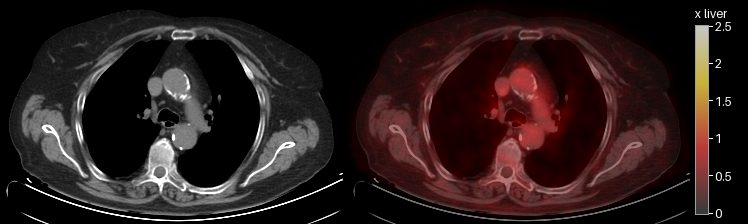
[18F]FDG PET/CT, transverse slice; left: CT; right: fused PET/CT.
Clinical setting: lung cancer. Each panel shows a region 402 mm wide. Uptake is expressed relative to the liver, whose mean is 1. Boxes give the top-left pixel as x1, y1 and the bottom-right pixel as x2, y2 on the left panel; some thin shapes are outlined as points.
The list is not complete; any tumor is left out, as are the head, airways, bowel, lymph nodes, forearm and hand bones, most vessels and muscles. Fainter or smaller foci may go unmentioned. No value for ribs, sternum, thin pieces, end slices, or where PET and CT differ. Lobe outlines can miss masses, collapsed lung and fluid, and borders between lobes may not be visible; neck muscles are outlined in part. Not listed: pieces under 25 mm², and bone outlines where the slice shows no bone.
The slice passes through the chest.
Outlined structures:
Lower lobe of the left lung: x1=179 y1=135 x2=249 y2=186; about 0.2 x liver
Lower lobe of the right lung: x1=88 y1=129 x2=158 y2=175; about 0.2 x liver
Upper lobe of the left lung: x1=187 y1=41 x2=259 y2=146; about 0.2 x liver
Upper lobe of the right lung: x1=83 y1=41 x2=167 y2=143; about 0.2 x liver
Aorta: x1=163 y1=68 x2=187 y2=95 and x1=173 y1=124 x2=196 y2=149; about 0.8 x liver
Pulmonary artery: x1=192 y1=111 x2=201 y2=125
Left paraspinal muscles: x1=164 y1=185 x2=186 y2=200
Right paraspinal muscles: x1=129 y1=182 x2=157 y2=196; about 0.4 x liver
Left scapula: x1=244 y1=142 x2=293 y2=184
Right scapula: x1=43 y1=125 x2=83 y2=174
Sternum: x1=172 y1=30 x2=194 y2=39
Vertebrae (parts of two levels): x1=157 y1=140 x2=173 y2=158 and outline 155,145 162,148 156,149 158,154 165,159 170,158 169,173 184,187 183,190 169,181 148,180 135,184 134,181 147,172 150,150 and x1=158 y1=183 x2=162 y2=190
Right ribs: x1=77 y1=94 x2=84 y2=110 and x1=76 y1=123 x2=82 y2=143 and x1=89 y1=163 x2=107 y2=180
Left ribs: x1=239 y1=59 x2=252 y2=78 and x1=257 y1=89 x2=264 y2=103 and x1=254 y1=120 x2=264 y2=150 and x1=191 y1=181 x2=230 y2=193